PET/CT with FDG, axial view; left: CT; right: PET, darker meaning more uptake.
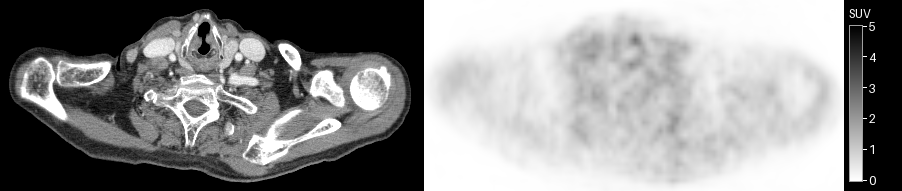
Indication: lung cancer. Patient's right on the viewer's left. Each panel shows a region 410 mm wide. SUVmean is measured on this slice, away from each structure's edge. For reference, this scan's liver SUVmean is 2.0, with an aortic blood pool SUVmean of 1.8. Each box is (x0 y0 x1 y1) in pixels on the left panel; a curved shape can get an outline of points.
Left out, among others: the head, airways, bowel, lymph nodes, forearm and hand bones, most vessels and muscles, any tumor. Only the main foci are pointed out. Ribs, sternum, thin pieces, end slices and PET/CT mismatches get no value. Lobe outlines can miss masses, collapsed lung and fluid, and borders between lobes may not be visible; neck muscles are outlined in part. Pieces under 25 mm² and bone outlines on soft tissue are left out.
Level of the thoracic inlet.
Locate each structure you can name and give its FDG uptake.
[{"structure": "left thyroid lobe", "location": "(220 40 237 68)"}, {"structure": "right thyroid lobe", "location": "(175 45 187 66)"}, {"structure": "left deep back muscles", "location": "(198 124 223 151)", "uptake": "SUVmean 0.9"}, {"structure": "right deep back muscles", "location": "(158 114 182 142)", "uptake": "SUVmean 1.0"}, {"structure": "left clavicle", "location": "(278 43 300 69)", "uptake": "SUVmean 0.5"}, {"structure": "right clavicle", "location": "(56 61 110 84)", "uptake": "SUVmean 0.5"}, {"structure": "left humerus", "location": "(349 66 391 111)", "uptake": "SUVmean 0.4"}, {"structure": "left scapula", "location": "outline 295,109 303,111 290,118 286,126 277,128 282,132 276,138 303,135 328,117 337,120 340,126 298,142 285,155 261,163 256,158 256,150 248,149 253,132 264,136 270,131 266,126 and (310 69 345 108)", "uptake": "SUVmean 0.9"}, {"structure": "right scapula", "location": "(22 58 67 121)", "uptake": "SUVmean 0.9"}, {"structure": "vertebrae (parts of three levels)", "location": "(181 75 211 83) and (153 87 219 145) and (226 123 232 134)", "uptake": "SUVmean 1.1"}, {"structure": "right rib", "location": "(145 91 153 99)"}, {"structure": "left rib", "location": "outline 219,86 225,92 247,100 254,106 255,111 248,113 237,105 220,99 217,96"}]